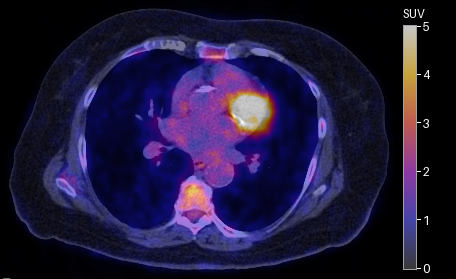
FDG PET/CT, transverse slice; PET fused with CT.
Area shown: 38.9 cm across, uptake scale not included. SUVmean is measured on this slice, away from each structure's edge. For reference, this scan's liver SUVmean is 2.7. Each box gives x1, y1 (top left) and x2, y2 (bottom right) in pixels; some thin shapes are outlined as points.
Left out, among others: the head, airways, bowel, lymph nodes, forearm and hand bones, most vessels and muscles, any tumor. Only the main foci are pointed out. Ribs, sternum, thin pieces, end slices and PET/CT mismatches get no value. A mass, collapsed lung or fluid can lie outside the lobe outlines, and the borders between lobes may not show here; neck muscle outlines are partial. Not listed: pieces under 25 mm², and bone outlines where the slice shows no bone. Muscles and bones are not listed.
Thoracic level.
Anatomy and uptake:
Left lower lobe: x1=213 y1=134 x2=317 y2=229; SUVmean 0.6, well below the liver
Right lower lobe: x1=87 y1=139 x2=192 y2=227; SUVmean 0.6, well below the liver
Right middle lobe: x1=85 y1=51 x2=200 y2=149; SUVmean 0.6, well below the liver
Left upper lobe: x1=230 y1=56 x2=317 y2=149; SUVmean 0.7, well below the liver
Right upper lobe: x1=151 y1=50 x2=183 y2=58
Myocardium: x1=231 y1=91 x2=269 y2=124; above SUV 5, the top of the scale
Left atrium: x1=178 y1=116 x2=237 y2=155; SUVmean 1.6, below the liver
Right atrium: x1=170 y1=76 x2=190 y2=110; SUVmean 1.6, below the liver
Right ventricle: x1=208 y1=64 x2=249 y2=100; SUVmean 1.9, below the liver
Aorta: x1=204 y1=161 x2=233 y2=187 and x1=188 y1=90 x2=217 y2=113; SUVmean 1.7, below the liver